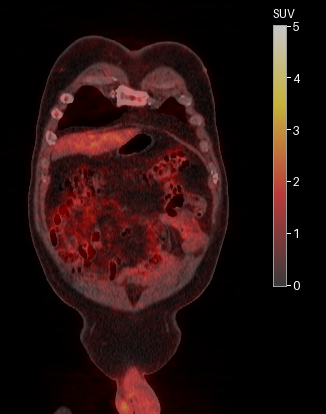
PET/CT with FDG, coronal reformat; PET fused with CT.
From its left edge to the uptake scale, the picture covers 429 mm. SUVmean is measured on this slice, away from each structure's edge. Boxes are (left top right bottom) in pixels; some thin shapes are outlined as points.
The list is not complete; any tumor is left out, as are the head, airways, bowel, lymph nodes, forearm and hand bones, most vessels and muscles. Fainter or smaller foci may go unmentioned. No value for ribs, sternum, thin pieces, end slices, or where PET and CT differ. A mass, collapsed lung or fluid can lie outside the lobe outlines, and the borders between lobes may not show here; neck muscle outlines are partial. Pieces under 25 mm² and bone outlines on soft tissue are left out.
The plane lies in the front part of the trunk.
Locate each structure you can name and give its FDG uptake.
Structures:
- Liver: (51 129 139 160); mean SUV 1.6
- Middle lobe of the right lung: (59 88 123 128); mean SUV 0.3
- Upper lobe of the left lung: (160 101 185 121)
- Stomach with its contents: (117 133 153 156); mean SUV 0.2
- Right ribs: (61 94 71 102) and (52 109 62 119) and (46 131 53 143)